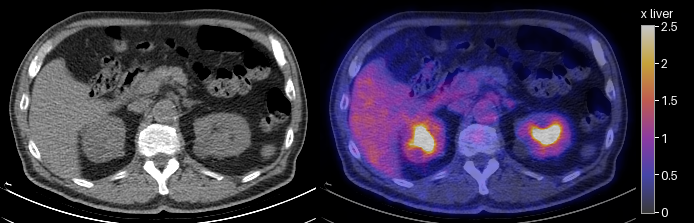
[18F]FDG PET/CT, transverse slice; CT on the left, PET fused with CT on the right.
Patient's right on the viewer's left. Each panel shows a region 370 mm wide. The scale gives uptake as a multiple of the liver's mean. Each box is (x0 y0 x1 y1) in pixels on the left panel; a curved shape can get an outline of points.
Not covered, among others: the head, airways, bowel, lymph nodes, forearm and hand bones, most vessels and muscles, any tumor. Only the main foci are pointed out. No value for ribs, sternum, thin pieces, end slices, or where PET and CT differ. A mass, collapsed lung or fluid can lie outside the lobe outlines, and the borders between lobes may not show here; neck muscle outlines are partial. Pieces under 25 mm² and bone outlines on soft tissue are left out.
The slice passes through the abdomen.
The left adrenal gland is at (182 98 200 107). The gallbladder is at (65 56 91 79), mean uptake 0.4 times the liver's. The left kidney is at (193 113 250 156), mean uptake 1.9 times the liver's. The right kidney is at (82 116 125 162), above 2.5 times the liver's mean, the top of the scale. The liver is at (30 59 116 178), mean uptake on this slice 1.0 times the whole liver's mean. Pancreas (137 66 186 92): mean uptake 0.6 times the liver's. Spleen: (261 144 274 157). Aorta (153 100 176 123): mean uptake 0.8 times the liver's. Inferior vena cava at (128 99 148 111). Portal and splenic vein at (178 88 185 94). Left deep back muscles (169 170 229 200): mean uptake 0.3 times the liver's. Right deep back muscles, (98 174 156 200), mean uptake 0.3 times the liver's. Vertebrae (parts of two levels): (139 124 177 154) and (169 159 177 167) and (144 162 151 168) and outline 169,165 176,168 164,180 167,192 162,194 159,191 157,180 146,169 153,166 162,173. Right ribs at (29 69 33 75) and (21 95 27 109) and (29 142 39 158) and (113 172 126 179) and (73 179 92 187). Left ribs at (286 87 294 98) and (286 130 292 147) and (202 171 222 179) and (243 172 259 181).
On PET there is increased uptake at (212 125 240 144), in or next to the left kidney (peak above 2.5 times the liver's mean, the top of the scale). Increased uptake in or close to the right kidney lies at (89 125 114 152); peak above 2.5 times the liver's mean, the top of the scale.